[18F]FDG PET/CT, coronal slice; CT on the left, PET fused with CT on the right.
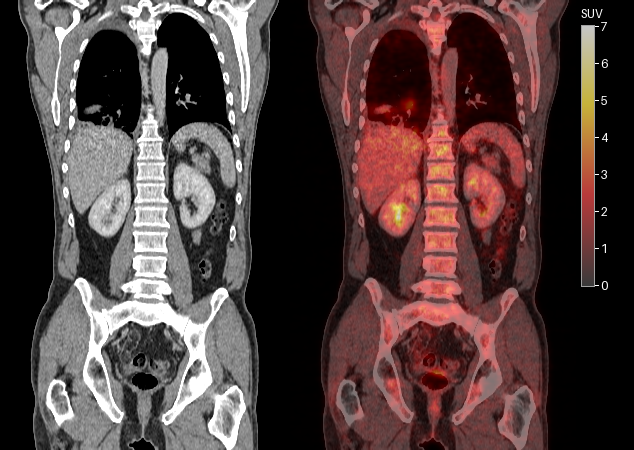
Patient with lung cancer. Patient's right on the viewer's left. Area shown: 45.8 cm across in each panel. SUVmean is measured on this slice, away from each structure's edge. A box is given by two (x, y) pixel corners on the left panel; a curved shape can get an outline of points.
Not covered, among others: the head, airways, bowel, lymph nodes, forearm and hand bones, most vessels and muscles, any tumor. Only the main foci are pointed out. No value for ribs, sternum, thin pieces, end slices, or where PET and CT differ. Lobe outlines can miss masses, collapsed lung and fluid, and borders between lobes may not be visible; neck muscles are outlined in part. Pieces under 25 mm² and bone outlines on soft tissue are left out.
The plane lies in the back part of the trunk.
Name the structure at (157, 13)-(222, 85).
Upper lobe of the left lung, mean SUV 0.5, well below the liver.
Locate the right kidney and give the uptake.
At (88, 178)-(130, 235); mean SUV 2.6, similar to the liver.
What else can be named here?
Right gluteus maximus: (42, 354)-(47, 366)
Liver: (68, 126)-(132, 213); mean SUV 2.4
Pancreas: (192, 157)-(210, 171); mean SUV 1.7, below the liver
Left clavicle: (194, 0)-(205, 5)
Left ribs: outline (169, 6) (188, 7) (192, 11) (198, 13) (202, 21) (197, 20) (186, 12) (170, 10) and (156, 19)-(160, 27) and (210, 34)-(216, 44) and (217, 52)-(223, 63) and (223, 73)-(228, 83) and (227, 92)-(231, 104) and (229, 111)-(233, 125) and (233, 135)-(238, 145) and (236, 161)-(240, 170) and (236, 193)-(240, 201) and (229, 225)-(234, 239)
Left iliopsoas muscle: (188, 300)-(208, 318); mean SUV 0.8
Sacrum: (104, 300)-(184, 331); mean SUV 2.2
Right iliac bone, acetabulum and ischium: outline (77, 277) (83, 277) (89, 287) (92, 296) (90, 305) (98, 311) (104, 309) (103, 316) (107, 326) (107, 336) (99, 347) (99, 353) (106, 371) (114, 404) (122, 412) (119, 421) (112, 421) (106, 412) (101, 410) (96, 397) (84, 381) (84, 364) (89, 350) (91, 322) (86, 307) (82, 303) (81, 292) (74, 284); mean SUV 1.4
Lower lobe of the right lung: (76, 73)-(139, 136); mean SUV 0.8, well below the liver
Right gluteus medius: (43, 287)-(83, 380); mean SUV 0.8
Left iliac bone, acetabulum and ischium: outline (219, 287) (223, 287) (226, 291) (226, 297) (208, 322) (203, 334) (204, 357) (210, 371) (210, 381) (202, 393) (188, 402) (170, 423) (164, 425) (162, 421) (163, 414) (172, 408) (176, 400) (180, 381) (189, 361) (190, 352) (183, 338) (185, 326) (188, 321) (198, 324) (208, 318) (211, 312) (211, 296); mean SUV 1.3
Left femur: (208, 386)-(244, 449) and (203, 384)-(209, 391); mean SUV 0.6
Portal or splenic vein: (204, 154)-(209, 158)
Upper lobe of the right lung: (77, 30)-(137, 89); mean SUV 0.7, well below the liver
Spleen: outline (189, 124) (207, 124) (208, 126) (216, 127) (226, 139) (232, 154) (235, 172) (235, 181) (232, 186) (227, 186) (223, 183) (219, 159) (213, 153) (213, 150) (202, 141) (190, 138) (184, 142) (183, 151) (177, 151) (172, 143) (172, 137) (180, 127) (188, 126); mean SUV 1.9, below the liver
Left scapula: outline (211, 0) (228, 0) (238, 13) (246, 13) (245, 46) (248, 62) (248, 95) (245, 110) (243, 111) (241, 110) (241, 73) (232, 32) (223, 18) (208, 10); mean SUV 1.2
Right paraspinal muscles: (119, 0)-(136, 5)
Left kidney: (173, 163)-(214, 228); mean SUV 2.2, similar to the liver
Left paraspinal muscles: (152, 0)-(163, 3)
Right psoas muscle: (111, 210)-(132, 284); mean SUV 0.9
Lower lobe of the left lung: (166, 60)-(229, 138); mean SUV 0.6, well below the liver
Right scapula: outline (75, 6) (78, 7) (78, 21) (63, 37) (59, 47) (59, 63) (56, 75) (56, 96) (59, 108) (58, 123) (56, 125) (53, 119) (51, 99) (59, 59) (59, 43) (54, 30) (56, 24) (65, 28) (70, 25) (73, 20) and (35, 0)-(52, 10); mean SUV 1.2
Vertebrae (parts of 14 levels): (138, 0)-(151, 8) and (148, 2)-(168, 16) and (121, 6)-(140, 16) and (136, 22)-(154, 38) and (141, 39)-(153, 51) and (144, 52)-(149, 53) and (142, 111)-(155, 123) and (137, 126)-(162, 141) and (137, 144)-(163, 158) and (136, 163)-(163, 179) and (134, 184)-(167, 201) and (133, 206)-(168, 226) and (133, 231)-(166, 252) and (133, 255)-(165, 276) and (121, 279)-(170, 299); mean SUV 2.7
Right femur: (46, 381)-(73, 425); mean SUV 0.4
Left humerus: (230, 0)-(254, 12); mean SUV 0.4
Right iliacus muscle: (93, 289)-(106, 305)
Left psoas muscle: (166, 206)-(190, 303); mean SUV 0.8
Right gluteus minimus: (84, 339)-(86, 350) and (77, 360)-(81, 368)
Left gluteus medius: (213, 298)-(247, 381); mean SUV 0.8
Left gluteus minimus: (206, 334)-(224, 381); mean SUV 0.9
Right clavicle: (65, 0)-(87, 8); mean SUV 0.8
Aorta: (150, 49)-(167, 121); mean SUV 1.3, below the liver
Right ribs: (101, 13)-(108, 18) and (129, 19)-(134, 29) and (80, 39)-(87, 51) and (73, 60)-(78, 72) and (70, 79)-(74, 91) and (70, 99)-(74, 111) and (70, 116)-(73, 128) and (65, 141)-(69, 151) and (62, 163)-(67, 171) and (63, 187)-(67, 196) and (68, 214)-(72, 226)
Increased uptake in or close to the left kidney lies at (180, 180)-(184, 183); SUV up to 4.5 here. Increased uptake in or close to the right kidney lies at (101, 204)-(115, 226); SUV up to 6.8 here.
Focal uptake in the right lung field, in or next to the lower lobe of the right lung, at (116, 101)-(121, 108): SUV up to 3.4 here.